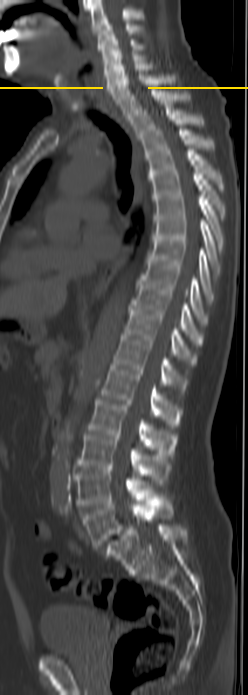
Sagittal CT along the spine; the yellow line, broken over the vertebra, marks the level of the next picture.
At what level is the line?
The slice is at C7.
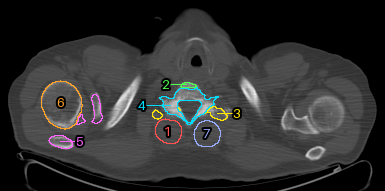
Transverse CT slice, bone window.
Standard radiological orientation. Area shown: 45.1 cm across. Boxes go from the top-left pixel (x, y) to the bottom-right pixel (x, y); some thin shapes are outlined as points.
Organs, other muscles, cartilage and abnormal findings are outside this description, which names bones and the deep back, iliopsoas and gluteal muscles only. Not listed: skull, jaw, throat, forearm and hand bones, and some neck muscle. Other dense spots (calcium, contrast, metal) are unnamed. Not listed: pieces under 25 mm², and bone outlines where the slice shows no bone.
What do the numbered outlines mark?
1: right deep back muscles
2: C6 vertebra
3: T1 vertebra
4: C7 vertebra
5: right scapula
6: right humerus
7: left deep back muscles
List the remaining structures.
Left clavicle: (241, 78) to (260, 111)
Right clavicle: outline (136, 78) (137, 86) (127, 109) (115, 124) (105, 129) (99, 123) (109, 117) (115, 104)
Left humerus: (307, 94) to (345, 133)
Left scapula: (281, 107) to (316, 134) and (306, 146) to (326, 159)